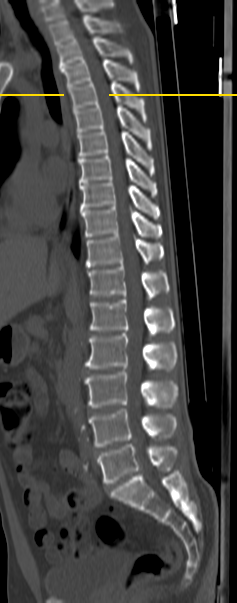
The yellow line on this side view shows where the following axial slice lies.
The line runs through the body of T5.
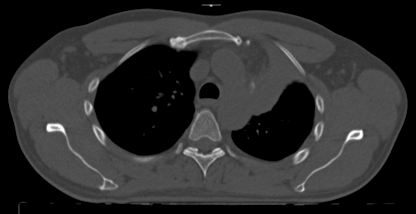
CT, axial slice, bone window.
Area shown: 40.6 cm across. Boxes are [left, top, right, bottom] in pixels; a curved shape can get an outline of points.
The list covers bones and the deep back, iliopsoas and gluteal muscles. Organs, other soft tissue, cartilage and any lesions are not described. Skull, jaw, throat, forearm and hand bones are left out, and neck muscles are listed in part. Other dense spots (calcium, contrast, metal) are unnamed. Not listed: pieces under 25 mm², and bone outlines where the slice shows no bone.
Labeled structures:
T5 vertebra: [188, 110, 221, 141] and outline 186,148 196,150 202,155 222,150 224,155 212,161 203,174 199,164 192,157 183,154
Left 2nd rib: [279, 46, 304, 73]
Left 3rd rib: [316, 96, 323, 113]
Left 4th rib: [315, 122, 323, 141]
Left 5th rib: [293, 149, 307, 164]
Left 6th rib: [226, 145, 255, 164]
Right 2nd rib: [118, 42, 146, 64]
Right 3rd rib: [88, 79, 98, 92]
Right 4th rib: [84, 100, 92, 115]
Right 5th rib: [93, 125, 104, 145]
Right 6th rib: [144, 157, 160, 162] and [173, 143, 182, 153]
Sternum: [186, 29, 233, 44]
Left scapula: outline 354,129 362,130 362,138 349,141 338,157 307,179 302,191 297,190 296,187 312,171 337,155 348,133
Right scapula: outline 50,122 61,124 70,146 89,165 116,184 116,187 100,188 100,175 69,149 65,137 60,132 47,131 46,125
Left deep back muscles: [210, 159, 246, 184]
Right deep back muscles: [161, 159, 200, 182]